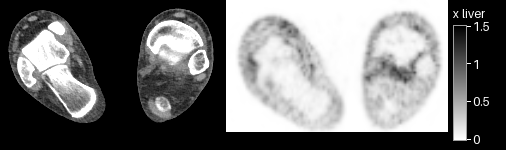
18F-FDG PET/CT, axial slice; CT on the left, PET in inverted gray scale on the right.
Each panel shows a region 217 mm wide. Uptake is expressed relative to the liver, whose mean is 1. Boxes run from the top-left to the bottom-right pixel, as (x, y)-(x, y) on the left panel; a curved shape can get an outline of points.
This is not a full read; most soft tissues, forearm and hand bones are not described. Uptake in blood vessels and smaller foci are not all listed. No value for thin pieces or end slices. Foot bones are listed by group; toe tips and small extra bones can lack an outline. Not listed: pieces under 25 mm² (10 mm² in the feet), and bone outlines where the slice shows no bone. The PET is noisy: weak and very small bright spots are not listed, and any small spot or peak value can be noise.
The slice passes through the ankles or feet.
Anatomy and uptake:
- Left fibula: (187, 48)-(208, 74); mean uptake 0.2 times the liver's
- Right fibula: (17, 56)-(36, 86); mean uptake 0.6 times the liver's
- Left tibia: (147, 20)-(202, 57); mean uptake 0.1 times the liver's
- Right tibia: (47, 21)-(64, 36)
- Left tarsal bones: (156, 45)-(186, 67) and (155, 100)-(169, 112)
- Right tarsal bones: (22, 29)-(95, 117); mean uptake 0.1 times the liver's